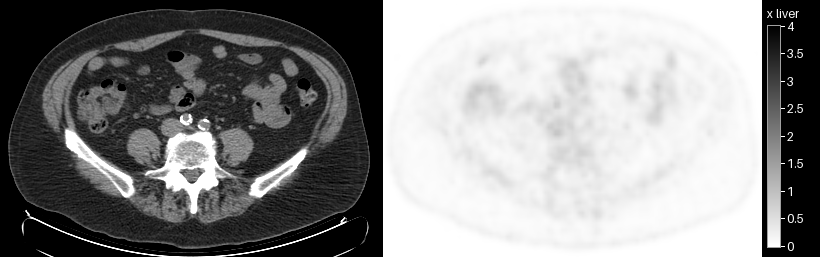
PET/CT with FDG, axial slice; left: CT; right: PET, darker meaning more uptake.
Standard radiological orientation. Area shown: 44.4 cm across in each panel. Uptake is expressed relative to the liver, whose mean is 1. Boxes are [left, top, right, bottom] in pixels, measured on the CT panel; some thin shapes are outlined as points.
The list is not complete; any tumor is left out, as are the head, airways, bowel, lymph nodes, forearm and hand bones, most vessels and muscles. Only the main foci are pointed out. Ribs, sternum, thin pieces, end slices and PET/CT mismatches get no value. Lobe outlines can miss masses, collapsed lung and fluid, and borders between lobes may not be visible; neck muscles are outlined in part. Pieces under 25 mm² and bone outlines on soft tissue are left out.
Lower abdomen, at the iliac crests.
Left common iliac artery: [198, 119, 210, 129]. Right common iliac artery at [180, 114, 191, 124]. Right common iliac vein: [163, 122, 174, 133]. The left deep back muscles are at [199, 189, 249, 220], mean uptake 0.3 times the liver's. The right deep back muscles are at [135, 187, 187, 220], mean uptake 0.3 times the liver's. Right gluteus medius, outline 73,157 87,163 109,180 117,194 111,196 103,192 81,175 72,163, mean uptake 0.2 times the liver's. Left psoas, [220, 130, 250, 164], mean uptake 0.2 times the liver's. Right psoas [129, 130, 159, 163]: mean uptake 0.3 times the liver's. Left ilium outline 304,149 306,152 303,158 289,174 261,196 250,194 252,185 258,178 278,169: mean uptake 0.3 times the liver's. Right ilium, outline 67,130 72,131 100,160 128,176 132,182 133,193 125,197 108,177 70,149 65,140, mean uptake 0.4 times the liver's. The vertebra is at outline 201,135 211,139 215,162 233,177 213,175 211,181 214,184 209,188 202,186 199,189 196,209 192,212 191,197 184,187 177,187 170,181 167,183 163,179 151,178 145,174 165,165 169,143, mean uptake 0.5 times the liver's.